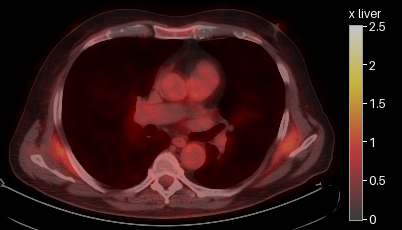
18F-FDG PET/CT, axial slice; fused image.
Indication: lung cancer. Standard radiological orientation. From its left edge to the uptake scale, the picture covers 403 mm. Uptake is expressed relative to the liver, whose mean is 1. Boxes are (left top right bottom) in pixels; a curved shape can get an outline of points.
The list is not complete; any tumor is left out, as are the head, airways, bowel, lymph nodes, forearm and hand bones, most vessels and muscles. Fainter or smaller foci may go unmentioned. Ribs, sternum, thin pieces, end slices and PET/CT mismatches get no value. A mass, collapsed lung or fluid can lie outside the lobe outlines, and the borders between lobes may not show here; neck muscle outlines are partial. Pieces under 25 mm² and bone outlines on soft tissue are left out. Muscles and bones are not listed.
The slice passes through the chest.
The left lower lobe is at (194 144 261 188), mean uptake 0.2 times the liver's. Right lower lobe, (71 126 169 187), mean uptake 0.3 times the liver's. Right middle lobe at (77 52 149 114). Left upper lobe (202 38 284 156): mean uptake 0.2 times the liver's. Right upper lobe outline 119,38 150,41 178,39 181,42 156,66 150,84 134,77 129,67 109,52 101,51 88,56 78,69 76,86 79,104 94,115 109,115 114,112 129,115 129,122 134,127 101,134 71,145 62,114 62,97 71,67 94,44: mean uptake 0.2 times the liver's. Right atrium: (156 70 164 81). Aorta (180 143 205 169) and (161 74 187 98): mean uptake 0.7 times the liver's. The main pulmonary artery is at (189 61 216 100), mean uptake 0.8 times the liver's. The pulmonary artery is at (138 104 184 124) and (218 134 226 147), mean uptake 0.7 times the liver's.